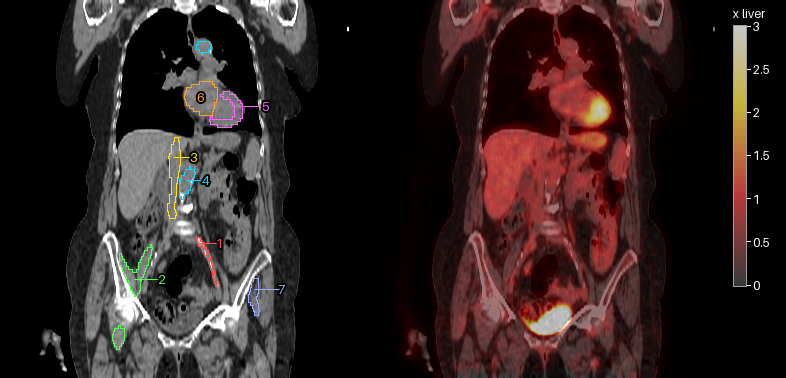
18F-FDG PET/CT, coronal slice; left: CT; right: fused PET/CT.
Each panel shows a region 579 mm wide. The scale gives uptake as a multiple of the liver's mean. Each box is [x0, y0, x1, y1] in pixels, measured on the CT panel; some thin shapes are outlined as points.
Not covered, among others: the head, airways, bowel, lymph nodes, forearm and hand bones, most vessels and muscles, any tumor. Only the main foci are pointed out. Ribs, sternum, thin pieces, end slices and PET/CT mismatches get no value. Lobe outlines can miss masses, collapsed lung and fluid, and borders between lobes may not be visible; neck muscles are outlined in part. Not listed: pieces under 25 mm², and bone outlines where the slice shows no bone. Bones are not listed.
The plane lies in the middle of the trunk.
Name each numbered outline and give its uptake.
1: left iliac artery
2: right iliopsoas, mean uptake 0.3 times the liver's
3: inferior vena cava
4: aorta, mean uptake 0.8 times the liver's
5: myocardium, mean uptake 1.6 times the liver's
6: left atrium, mean uptake 0.9 times the liver's
7: left gluteus minimus, mean uptake 0.2 times the liver's
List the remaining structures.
Urinary bladder: [163, 309, 202, 333]; peak above 3 times the liver's mean, the top of the scale
Liver: [118, 128, 175, 218] and [179, 137, 187, 152]; mean uptake on this slice 1.0 times the whole liver's mean
Left lower lobe: [237, 109, 261, 136]
Right lower lobe: [116, 91, 192, 146]; mean uptake 0.2 times the liver's
Right middle lobe: [137, 84, 168, 96]
Left upper lobe: [192, 6, 258, 111]; mean uptake 0.2 times the liver's
Right upper lobe: [122, 9, 187, 93]; mean uptake 0.2 times the liver's
Pancreas: [205, 153, 221, 165]; mean uptake 0.7 times the liver's
Spleen: [243, 137, 258, 177]; mean uptake 0.8 times the liver's
Stomach: [202, 131, 240, 149]; mean uptake 1.4 times the liver's
Left ventricle: [213, 97, 233, 118]; mean uptake 1.2 times the liver's
Right iliac artery: outline 160,244 162,244 162,249 159,258 155,262 153,268 151,268 148,272 147,277 144,277 145,272 149,268 150,262 154,258
Left iliac vein: [184, 234, 195, 243]
Left external iliac vein: [215, 287, 220, 302]
Right common iliac vein: [162, 222, 173, 243]
Right external iliac vein: [141, 278, 147, 293]
Pulmonary artery: [171, 72, 194, 83] and [204, 59, 216, 71]; mean uptake 0.7 times the liver's
Left gluteus medius: [260, 266, 272, 311]; mean uptake 0.2 times the liver's
Right gluteus medius: [85, 244, 107, 324]; mean uptake 0.4 times the liver's
Right gluteus minimus: [99, 262, 113, 315]; mean uptake 0.4 times the liver's
Left iliopsoas: [221, 269, 248, 302] and [235, 322, 248, 349]; mean uptake 0.3 times the liver's